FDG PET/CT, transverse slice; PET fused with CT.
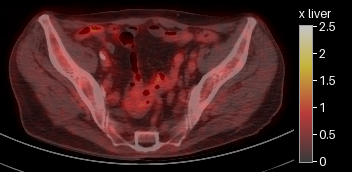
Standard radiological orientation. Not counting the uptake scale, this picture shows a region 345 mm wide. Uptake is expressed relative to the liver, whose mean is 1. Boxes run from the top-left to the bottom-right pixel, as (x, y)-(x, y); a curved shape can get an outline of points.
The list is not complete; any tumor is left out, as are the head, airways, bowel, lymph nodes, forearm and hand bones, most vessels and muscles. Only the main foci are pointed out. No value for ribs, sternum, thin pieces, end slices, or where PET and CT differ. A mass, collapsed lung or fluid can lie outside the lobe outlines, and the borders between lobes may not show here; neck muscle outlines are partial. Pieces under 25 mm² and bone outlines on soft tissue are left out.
The slice passes through the pelvis.
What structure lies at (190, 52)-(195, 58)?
Left iliac artery.
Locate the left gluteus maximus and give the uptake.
Outline (251, 104) (255, 105) (253, 112) (240, 124) (197, 142) (186, 143) (189, 137) (216, 118) (233, 114); mean uptake 0.3 times the liver's.
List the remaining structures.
Right ilium: outline (42, 15) (48, 17) (68, 55) (93, 78) (102, 93) (105, 111) (102, 124) (95, 121) (73, 83) (51, 62) (46, 35) (38, 20); mean uptake 0.6 times the liver's
Left gluteus minimus: outline (254, 31) (258, 31) (264, 39) (256, 68) (221, 92) (220, 88) (225, 81) (248, 60); mean uptake 0.2 times the liver's
Right gluteus maximus: outline (41, 96) (63, 113) (100, 131) (111, 147) (105, 148) (58, 124) (42, 104); mean uptake 0.3 times the liver's
Right gluteus medius: outline (25, 42) (29, 44) (35, 64) (80, 103) (80, 112) (70, 112) (59, 107) (26, 79) (18, 57) (19, 49); mean uptake 0.3 times the liver's
Right iliopsoas: (60, 33)-(95, 71); mean uptake 0.3 times the liver's
Left ilium: outline (250, 17) (255, 20) (255, 24) (242, 67) (218, 88) (195, 123) (189, 127) (188, 105) (193, 90) (203, 76) (233, 50); mean uptake 0.5 times the liver's
Left iliopsoas: outline (241, 25) (243, 30) (229, 52) (211, 69) (202, 70) (196, 62) (197, 53) (203, 48) (210, 49) (224, 42); mean uptake 0.2 times the liver's
Left iliac vein: (187, 61)-(195, 72)
Sacrum: outline (107, 114) (115, 123) (118, 135) (126, 142) (131, 142) (136, 132) (150, 131) (157, 133) (159, 142) (166, 143) (185, 118) (187, 129) (178, 145) (166, 143) (154, 150) (137, 150) (126, 144) (113, 144) (105, 131); mean uptake 0.4 times the liver's
Left gluteus medius: outline (265, 43) (270, 46) (274, 55) (273, 72) (266, 86) (254, 98) (222, 112) (213, 113) (212, 109) (227, 92) (258, 71); mean uptake 0.3 times the liver's
Right gluteus minimus: outline (37, 30) (41, 32) (48, 58) (70, 82) (73, 90) (69, 90) (50, 75) (36, 59) (33, 37); mean uptake 0.3 times the liver's
Right iliac artery: (100, 52)-(105, 58)
Right iliac vein: (101, 58)-(109, 67)